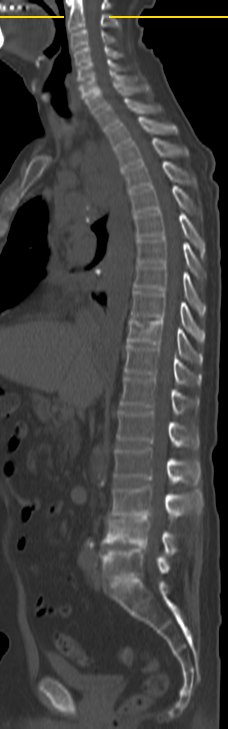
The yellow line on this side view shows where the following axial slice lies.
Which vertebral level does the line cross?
Level: C2.
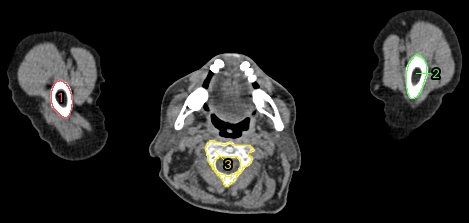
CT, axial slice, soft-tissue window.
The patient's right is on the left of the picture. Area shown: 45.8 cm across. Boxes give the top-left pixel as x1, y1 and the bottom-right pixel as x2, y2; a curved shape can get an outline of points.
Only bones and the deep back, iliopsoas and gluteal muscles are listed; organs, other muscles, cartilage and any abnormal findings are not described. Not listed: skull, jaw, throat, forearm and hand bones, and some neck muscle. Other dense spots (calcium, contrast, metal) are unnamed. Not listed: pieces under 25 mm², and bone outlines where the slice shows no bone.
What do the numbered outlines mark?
1: right humerus
2: left humerus
3: C2 vertebra